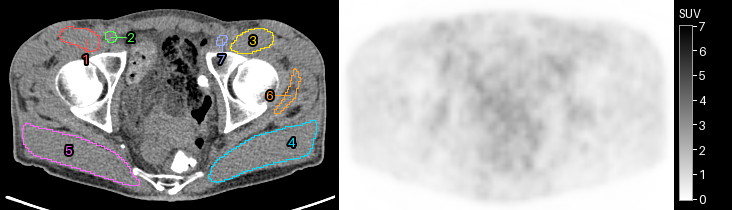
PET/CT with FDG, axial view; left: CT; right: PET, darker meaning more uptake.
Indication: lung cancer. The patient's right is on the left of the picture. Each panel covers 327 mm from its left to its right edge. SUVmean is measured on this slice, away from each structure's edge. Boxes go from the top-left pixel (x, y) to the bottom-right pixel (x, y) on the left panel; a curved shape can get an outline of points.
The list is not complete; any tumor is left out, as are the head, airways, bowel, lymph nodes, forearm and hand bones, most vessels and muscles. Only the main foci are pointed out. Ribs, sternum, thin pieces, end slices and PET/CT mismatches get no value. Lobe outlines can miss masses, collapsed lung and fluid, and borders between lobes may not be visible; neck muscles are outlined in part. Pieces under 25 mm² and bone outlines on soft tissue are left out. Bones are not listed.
Pelvic level.
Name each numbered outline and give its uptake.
1: right iliopsoas, SUVmean about 1.1
2: right external iliac or femoral vein
3: left iliopsoas, SUVmean about 1.3
4: left gluteus maximus, SUVmean about 0.7
5: right gluteus maximus, SUVmean about 0.6
6: left gluteus minimus
7: left external iliac or femoral vein
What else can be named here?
Left external iliac or femoral artery: (228, 28) to (238, 39)
Right external iliac or femoral artery: (94, 26) to (104, 34)
Left gluteus medius: (282, 89) to (310, 125); SUVmean about 0.9
Right gluteus medius: (17, 79) to (46, 124); SUVmean about 0.9
Right gluteus minimus: (36, 85) to (69, 118)